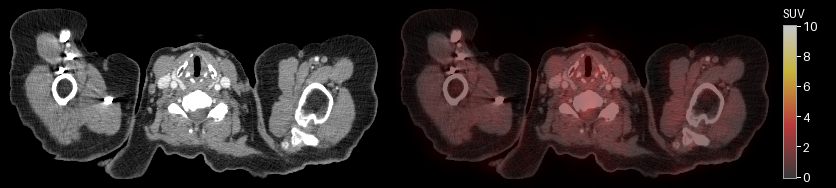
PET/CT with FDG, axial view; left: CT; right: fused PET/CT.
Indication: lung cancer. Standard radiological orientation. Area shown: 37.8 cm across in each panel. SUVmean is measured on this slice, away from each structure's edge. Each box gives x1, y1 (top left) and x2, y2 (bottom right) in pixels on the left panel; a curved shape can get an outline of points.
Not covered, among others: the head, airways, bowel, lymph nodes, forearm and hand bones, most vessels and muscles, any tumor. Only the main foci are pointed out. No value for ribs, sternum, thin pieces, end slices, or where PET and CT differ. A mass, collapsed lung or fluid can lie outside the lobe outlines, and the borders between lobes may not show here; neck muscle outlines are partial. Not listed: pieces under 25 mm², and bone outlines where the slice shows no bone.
Level of the middle cervical spine.
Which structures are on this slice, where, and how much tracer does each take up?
| Structure | Location | Uptake |
|---|---|---|
| right thyroid lobe | x1=172 y1=71 x2=177 y2=80 | - |
| left deep back muscles (part) | x1=205 y1=125 x2=221 y2=138 | - |
| right deep back muscles (part) | x1=165 y1=124 x2=182 y2=135 | - |
| left humerus | x1=295 y1=83 x2=332 y2=128 | SUVmean 0.7 |
| right humerus | x1=52 y1=68 x2=76 y2=106 | SUVmean 0.9 |
| left scapula | x1=292 y1=127 x2=318 y2=145 | SUVmean 1.0 |
| cervical vertebrae (parts of two levels) | x1=186 y1=90 x2=208 y2=109 and x1=183 y1=96 x2=187 y2=110 and x1=168 y1=104 x2=185 y2=117 and x1=208 y1=104 x2=225 y2=117 and x1=213 y1=113 x2=224 y2=120 | - |